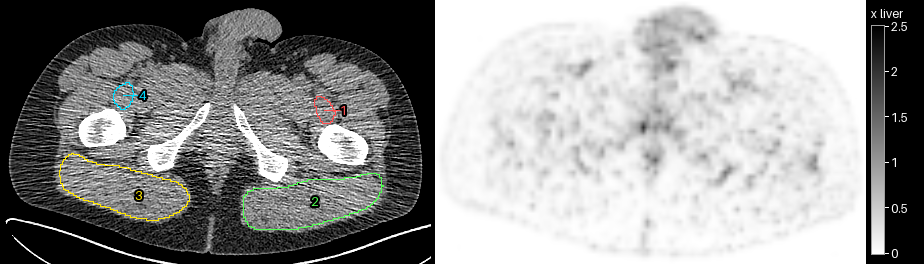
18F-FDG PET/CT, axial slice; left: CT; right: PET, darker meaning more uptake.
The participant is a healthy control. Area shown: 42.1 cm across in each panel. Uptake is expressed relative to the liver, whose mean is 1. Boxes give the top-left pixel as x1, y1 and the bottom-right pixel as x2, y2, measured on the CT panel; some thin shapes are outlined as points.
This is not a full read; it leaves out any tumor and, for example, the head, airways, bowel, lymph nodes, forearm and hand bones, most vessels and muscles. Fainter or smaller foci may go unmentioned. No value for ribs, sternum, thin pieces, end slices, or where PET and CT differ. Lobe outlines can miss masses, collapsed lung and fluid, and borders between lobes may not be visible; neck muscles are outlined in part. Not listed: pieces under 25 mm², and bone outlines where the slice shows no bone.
Pelvis.
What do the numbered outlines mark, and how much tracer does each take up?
1: left iliopsoas muscle, about 0.2 x liver
2: left gluteus maximus, about 0.1 x liver
3: right gluteus maximus, about 0.1 x liver
4: right iliopsoas muscle, about 0.3 x liver
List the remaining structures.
Left ischiopubic ramus and ischium: outline 233,104 242,111 256,138 268,150 286,157 287,167 278,181 259,172 257,157 237,127; about 0.4 x liver
Right ischiopubic ramus and ischium: outline 208,102 210,107 206,118 179,145 173,166 158,172 154,170 146,156 148,148 178,136 191,123 199,108; about 0.4 x liver
Left femur: x1=318 y1=124 x2=368 y2=165; about 0.3 x liver
Right femur: x1=78 y1=108 x2=125 y2=146; about 0.3 x liver